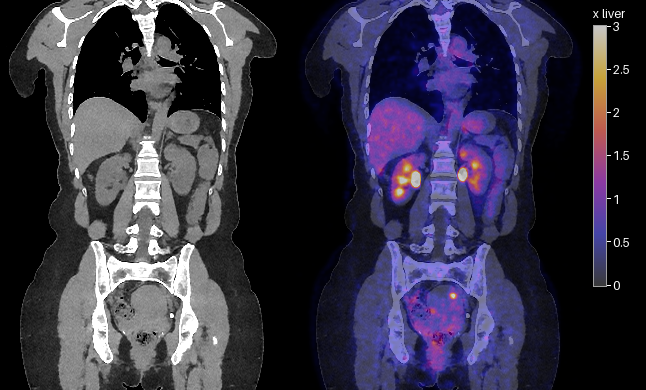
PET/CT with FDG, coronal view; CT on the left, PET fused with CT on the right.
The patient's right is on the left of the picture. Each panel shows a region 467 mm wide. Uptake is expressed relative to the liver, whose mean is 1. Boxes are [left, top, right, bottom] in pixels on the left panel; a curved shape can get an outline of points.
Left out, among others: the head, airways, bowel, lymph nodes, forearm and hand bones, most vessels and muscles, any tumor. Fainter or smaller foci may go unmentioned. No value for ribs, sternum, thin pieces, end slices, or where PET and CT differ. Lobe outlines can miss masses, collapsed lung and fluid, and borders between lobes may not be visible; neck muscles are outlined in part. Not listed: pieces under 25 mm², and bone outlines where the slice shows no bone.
The plane lies in the middle of the trunk.
Left adrenal gland: [166, 132, 169, 139]. The right adrenal gland is at [132, 146, 134, 149]. Left kidney [164, 144, 195, 194]: mean uptake 1.3 times the liver's. The right kidney is at [95, 154, 129, 204], mean uptake 1.8 times the liver's. Liver, [74, 96, 138, 173], mean uptake on this slice 1.0 times the whole liver's mean. The left lower lobe is at [168, 80, 220, 115], mean uptake 0.2 times the liver's. Right lower lobe, [73, 76, 146, 119], mean uptake 0.3 times the liver's. The right middle lobe is at [73, 67, 124, 88], mean uptake 0.2 times the liver's. Left upper lobe, [156, 4, 220, 88], mean uptake 0.2 times the liver's. The right upper lobe is at [76, 5, 141, 71], mean uptake 0.2 times the liver's. Pancreas, [179, 135, 199, 145], mean uptake 0.7 times the liver's. The stomach is at [168, 110, 199, 133], mean uptake 0.8 times the liver's. Left atrium: [138, 74, 158, 91]. Aorta [151, 105, 166, 140] and [156, 36, 171, 51]: mean uptake 0.8 times the liver's. The inferior vena cava is at [130, 129, 135, 145]. Pulmonary artery at [166, 51, 177, 58] and [125, 65, 130, 69]. The left gluteus maximus is at [196, 341, 221, 389] and [208, 281, 226, 336], mean uptake 0.3 times the liver's. Right gluteus maximus, [59, 275, 86, 389], mean uptake 0.3 times the liver's. Left gluteus medius, [190, 251, 210, 313], mean uptake 0.2 times the liver's. The right gluteus medius is at [79, 246, 95, 296], mean uptake 0.3 times the liver's. Left psoas, [161, 179, 177, 234], mean uptake 0.3 times the liver's. Right psoas, [114, 179, 132, 229], mean uptake 0.3 times the liver's. The left ilium, acetabulum and ischium are at [171, 244, 197, 364], mean uptake 0.5 times the liver's. Right ilium, acetabulum and ischium [91, 241, 111, 361]: mean uptake 0.5 times the liver's. Sacrum [107, 256, 176, 293]: mean uptake 0.5 times the liver's. The left femur is at [213, 336, 216, 344]. The left scapula is at outline 217,0 223,2 224,5 219,6 215,14 222,22 227,36 232,40 232,44 227,44 223,26 215,15 207,10 195,9 192,6 208,10 214,6 214,2. Right scapula at outline 53,7 59,7 59,10 68,19 74,19 86,12 80,18 70,21 66,26 64,45 58,45 57,41 64,35 65,25 63,21 53,14 51,10. Vertebrae (parts of 10 levels), [123, 0, 140, 8] and [145, 0, 163, 9] and [135, 12, 154, 28] and [141, 29, 153, 40] and [145, 41, 152, 54] and [138, 141, 157, 155] and [134, 160, 160, 175] and [134, 181, 160, 198] and [133, 202, 158, 214] and [125, 224, 137, 234] and [150, 224, 162, 235] and [114, 237, 136, 253] and [147, 239, 168, 254], mean uptake 0.6 times the liver's. Right ribs at outline 116,0 123,0 124,3 121,5 111,6 98,16 96,20 93,21 94,17 100,10 106,6 111,5 112,2 and [132, 15, 134, 19] and [79, 36, 83, 45] and [72, 55, 77, 68] and [70, 75, 73, 86] and [68, 92, 72, 103] and [68, 107, 72, 118] and [71, 122, 73, 135] and [70, 144, 72, 154] and [75, 167, 78, 178] and [82, 189, 85, 194]. The left ribs are at [165, 0, 190, 11] and [154, 10, 157, 16] and [202, 25, 209, 35] and [214, 45, 218, 55] and [219, 64, 221, 73] and [221, 82, 224, 94] and [221, 102, 224, 113] and [222, 119, 224, 129] and [222, 139, 224, 150] and [218, 164, 221, 174] and [208, 187, 212, 193].
Increased uptake in or close to the left kidney lies at [162, 167, 170, 180], [174, 176, 181, 183] and [175, 161, 182, 168]; brightest of these: peak over 3 x liver, where the scale ends. Increased uptake in or close to the right kidney lies at [98, 187, 107, 196], [100, 171, 124, 186] and [107, 164, 114, 171]; brightest of these: peak over 3 x liver, where the scale ends.
There is also increased uptake at [154, 294, 158, 298] (peak over 3 x liver, where the scale ends), outside the named organs.